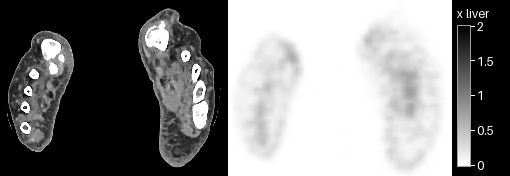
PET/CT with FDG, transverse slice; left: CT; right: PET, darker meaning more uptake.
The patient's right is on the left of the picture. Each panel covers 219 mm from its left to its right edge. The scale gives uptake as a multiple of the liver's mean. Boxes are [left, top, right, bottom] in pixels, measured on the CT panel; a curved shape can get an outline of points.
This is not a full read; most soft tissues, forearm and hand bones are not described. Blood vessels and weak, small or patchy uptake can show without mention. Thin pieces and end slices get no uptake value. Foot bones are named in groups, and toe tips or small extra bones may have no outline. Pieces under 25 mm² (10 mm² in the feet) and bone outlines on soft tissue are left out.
Ankle or foot level.
Left metatarsal bones, [191, 63, 208, 128] and [146, 24, 168, 51] and [181, 50, 190, 62], mean uptake 0.2 times the liver's. Right metatarsal bones at [43, 50, 65, 72] and [20, 121, 30, 134] and [29, 69, 38, 78] and [20, 101, 30, 112] and [25, 86, 31, 95]. Left toe bones at [160, 21, 163, 23]. The right toe bones are at [42, 38, 61, 52].